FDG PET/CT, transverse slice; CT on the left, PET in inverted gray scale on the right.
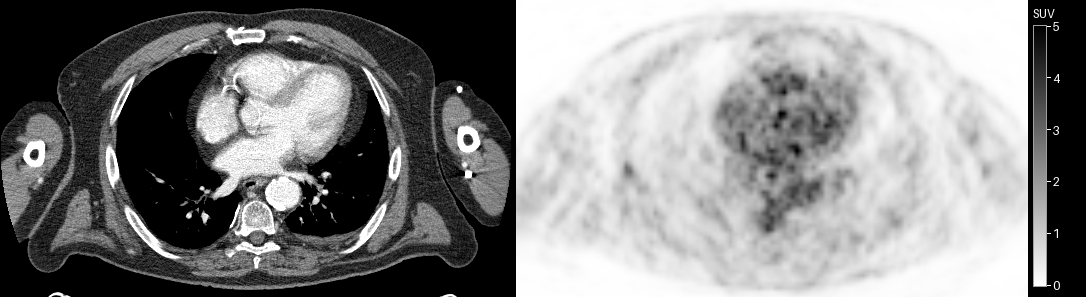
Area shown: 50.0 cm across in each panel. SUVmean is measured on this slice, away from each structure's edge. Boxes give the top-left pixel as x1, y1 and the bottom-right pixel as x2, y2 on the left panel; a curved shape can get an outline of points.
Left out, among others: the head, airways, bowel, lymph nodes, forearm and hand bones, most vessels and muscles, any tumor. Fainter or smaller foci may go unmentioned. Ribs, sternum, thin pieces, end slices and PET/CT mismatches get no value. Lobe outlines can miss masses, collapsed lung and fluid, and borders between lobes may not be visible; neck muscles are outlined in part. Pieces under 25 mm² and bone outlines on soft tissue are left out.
Chest.
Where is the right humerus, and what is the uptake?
At x1=24 y1=140 x2=44 y2=167; SUVmean 0.6.
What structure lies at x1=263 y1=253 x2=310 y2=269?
Left deep back muscles, SUVmean 0.9.
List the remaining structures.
Left ribs: x1=363 y1=67 x2=388 y2=112 and x1=389 y1=147 x2=400 y2=177 and outline 385,203 384,214 370,236 353,251 345,251 361,239 361,233 372,216 381,204
Right lower lobe: x1=118 y1=144 x2=240 y2=249; SUVmean 0.8
Left atrium: x1=223 y1=126 x2=300 y2=175; SUVmean 2.9
Left upper lobe: x1=315 y1=96 x2=388 y2=172; SUVmean 0.7
Right deep back muscles: x1=208 y1=252 x2=251 y2=271; SUVmean 0.9
Right atrium: x1=194 y1=83 x2=239 y2=143; SUVmean 2.2
Myocardium: outline 317,63 337,64 347,70 353,81 353,102 347,123 336,142 325,151 308,154 301,146 314,143 325,135 340,112 345,94 340,76 331,71 318,72 287,106 272,102 269,96 292,76; SUVmean 1.8
Right middle lobe: x1=117 y1=53 x2=211 y2=166; SUVmean 0.4
Right ribs: outline 132,76 134,76 134,79 130,91 126,95 116,117 111,122 112,110 118,96 and x1=106 y1=144 x2=117 y2=185 and outline 124,206 130,207 136,213 146,231 154,238 154,243 163,252 176,257 163,256 152,248 129,222
Left ventricle: x1=266 y1=72 x2=344 y2=145; SUVmean 2.6
Aorta: x1=266 y1=176 x2=300 y2=209 and x1=241 y1=100 x2=265 y2=125; SUVmean 2.9
Vertebrae (parts of two levels): x1=240 y1=201 x2=274 y2=236 and x1=237 y1=243 x2=279 y2=254 and x1=226 y1=249 x2=233 y2=256 and x1=254 y1=257 x2=259 y2=268; SUVmean 3.0
Right ventricle: x1=228 y1=52 x2=316 y2=95; SUVmean 2.0
Left lower lobe: x1=286 y1=170 x2=385 y2=245 and x1=311 y1=167 x2=321 y2=180; SUVmean 1.0
Left humerus: x1=457 y1=126 x2=479 y2=152; SUVmean 0.8
Sternum: x1=232 y1=28 x2=264 y2=43